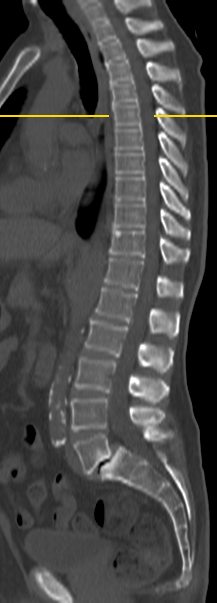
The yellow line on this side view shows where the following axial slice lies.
The line crosses the T6 vertebral body.
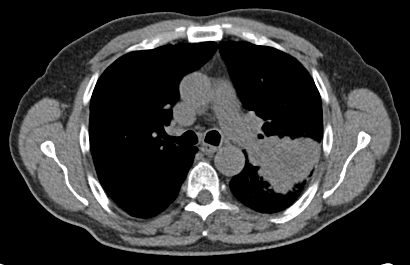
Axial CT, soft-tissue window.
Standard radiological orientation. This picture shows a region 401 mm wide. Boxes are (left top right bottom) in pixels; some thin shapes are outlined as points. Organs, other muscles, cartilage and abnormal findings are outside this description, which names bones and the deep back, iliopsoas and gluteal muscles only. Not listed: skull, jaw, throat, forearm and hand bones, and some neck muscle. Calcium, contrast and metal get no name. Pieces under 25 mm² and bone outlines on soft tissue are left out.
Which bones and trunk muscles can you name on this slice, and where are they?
Anatomy:
- T6 vertebra: (185 163 237 217)
- Left 3rd rib: (255 37 284 50)
- Left 4th rib: (312 71 327 102)
- Left 5th rib: (323 128 331 156)
- Left 6th rib: outline 312,186 316,186 313,196 299,213 284,222 271,220 282,217
- Right 3rd rib: (126 41 151 51)
- Right 4th rib: (83 75 96 103)
- Right 5th rib: (80 126 88 153)
- Right 6th rib: (89 177 110 211)
- Sternum: (187 24 222 41)
- Left scapula: outline 360,132 369,136 368,142 349,160 339,184 331,193 324,196 324,193 338,181 347,159 356,148
- Right scapula: outline 46,141 53,144 56,158 66,169 69,184 78,195 86,200 86,203 80,200 69,188 64,172 57,162 41,149 41,145
- Left deep back muscles: (211 212 248 234)
- Right deep back muscles: (166 212 200 236)